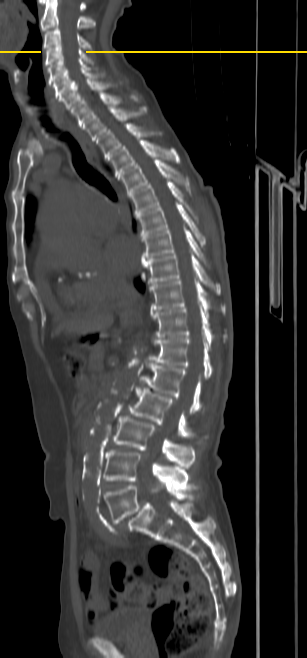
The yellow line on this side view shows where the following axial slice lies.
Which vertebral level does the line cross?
Level: C4.
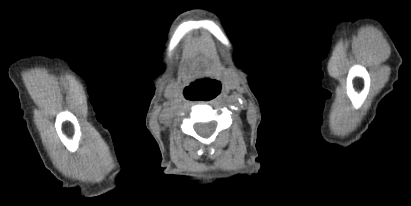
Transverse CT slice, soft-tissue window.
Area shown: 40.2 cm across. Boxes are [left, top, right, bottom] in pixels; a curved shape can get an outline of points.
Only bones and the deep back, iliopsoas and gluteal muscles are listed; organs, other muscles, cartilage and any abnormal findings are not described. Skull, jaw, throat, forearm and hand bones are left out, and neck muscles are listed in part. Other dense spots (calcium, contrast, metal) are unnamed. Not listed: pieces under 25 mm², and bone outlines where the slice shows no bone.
[{"structure": "C4 vertebra", "location": "[181, 105, 230, 142]"}, {"structure": "left humerus", "location": "[347, 64, 369, 107]"}, {"structure": "right humerus", "location": "[55, 110, 79, 151]"}]